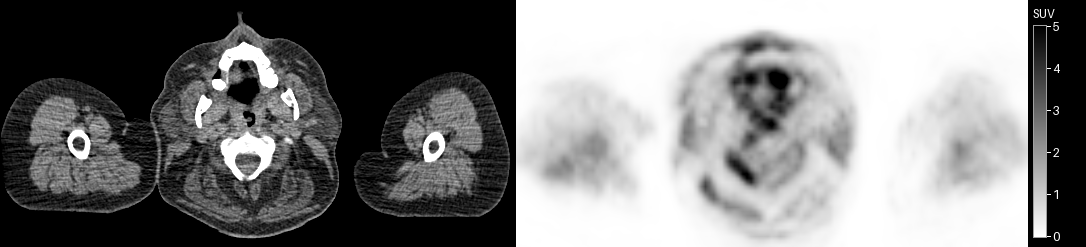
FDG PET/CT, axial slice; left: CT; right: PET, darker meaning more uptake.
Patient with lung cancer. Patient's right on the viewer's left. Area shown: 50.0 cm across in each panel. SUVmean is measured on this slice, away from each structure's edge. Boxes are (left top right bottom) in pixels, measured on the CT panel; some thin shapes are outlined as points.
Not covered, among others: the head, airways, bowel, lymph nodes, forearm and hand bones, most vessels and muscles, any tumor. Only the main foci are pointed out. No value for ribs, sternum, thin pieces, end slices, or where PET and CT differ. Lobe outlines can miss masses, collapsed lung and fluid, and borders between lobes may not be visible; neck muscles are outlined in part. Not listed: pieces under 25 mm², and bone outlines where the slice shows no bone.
Level of the upper cervical spine.
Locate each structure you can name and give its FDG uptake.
Structures:
- Left humerus: (423 131 444 162); SUVmean 1.3
- Right humerus: (68 128 89 159); SUVmean 2.1
- Cervical vertebrae (parts of two levels): (223 134 273 179) and (263 136 274 147) and (284 137 291 142) and (221 139 231 150)
An area of increased uptake lies at the level of the upper neck, near the midline, next to the spine, covering (214 67 276 145); peak above SUV 5, the top of the scale. There is a focus of increased uptake at the level of the upper neck, right of the midline, next to the spine (peak above SUV 5, the top of the scale), at (211 153 239 184). There is a focus of increased uptake at the level of the upper neck, over 4 cm in front of the spine (peak SUV 4.3 in this picture), at (226 40 249 53). There is a focus of increased uptake at the level of the upper neck, far right of the midline (peak SUV 3.7 in this picture), at (187 181 197 196). At the edge of a vertebra, degenerative change or muscle can take up FDG; infection, inflammation or a tumor can look the same.